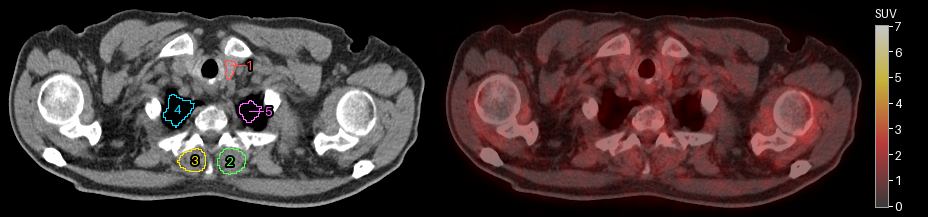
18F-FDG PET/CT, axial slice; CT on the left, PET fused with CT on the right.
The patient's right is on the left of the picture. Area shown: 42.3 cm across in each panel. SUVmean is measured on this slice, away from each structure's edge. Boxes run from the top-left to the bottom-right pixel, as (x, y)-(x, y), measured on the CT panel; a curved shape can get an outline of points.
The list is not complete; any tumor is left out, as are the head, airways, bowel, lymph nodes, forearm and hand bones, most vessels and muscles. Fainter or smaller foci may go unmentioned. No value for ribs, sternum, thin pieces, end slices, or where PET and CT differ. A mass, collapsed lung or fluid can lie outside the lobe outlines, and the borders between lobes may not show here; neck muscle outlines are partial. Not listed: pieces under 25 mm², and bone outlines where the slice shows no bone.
Lower neck and top of the chest.
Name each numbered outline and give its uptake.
1: left thyroid lobe
2: left deep back muscles, SUVmean 1.3
3: right deep back muscles, SUVmean 1.3
4: right upper lobe
5: left upper lobe
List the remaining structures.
Right thyroid lobe: (187, 61)-(194, 72)
Left clavicle: (225, 38)-(252, 56); SUVmean 1.4
Right clavicle: (158, 35)-(192, 57); SUVmean 1.2
Left humerus: (336, 89)-(377, 137); SUVmean 1.1
Right humerus: (37, 75)-(83, 126); SUVmean 0.8
Left scapula: (314, 128)-(360, 153) and (353, 161)-(373, 177); SUVmean 1.2
Right scapula: (57, 118)-(100, 143) and (43, 148)-(65, 165); SUVmean 1.0
Vertebrae (parts of two levels): (195, 106)-(227, 130) and (219, 134)-(248, 150) and (172, 135)-(202, 154) and (206, 160)-(211, 173); SUVmean 1.4
Right ribs: (146, 100)-(161, 119) and (160, 130)-(191, 150)
Left ribs: (265, 91)-(279, 113) and (236, 132)-(274, 145)